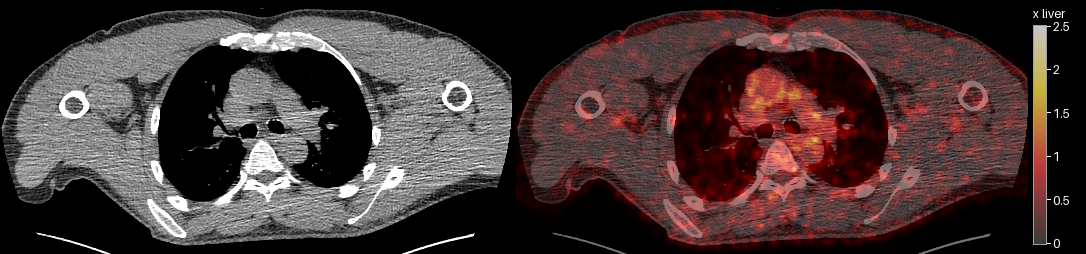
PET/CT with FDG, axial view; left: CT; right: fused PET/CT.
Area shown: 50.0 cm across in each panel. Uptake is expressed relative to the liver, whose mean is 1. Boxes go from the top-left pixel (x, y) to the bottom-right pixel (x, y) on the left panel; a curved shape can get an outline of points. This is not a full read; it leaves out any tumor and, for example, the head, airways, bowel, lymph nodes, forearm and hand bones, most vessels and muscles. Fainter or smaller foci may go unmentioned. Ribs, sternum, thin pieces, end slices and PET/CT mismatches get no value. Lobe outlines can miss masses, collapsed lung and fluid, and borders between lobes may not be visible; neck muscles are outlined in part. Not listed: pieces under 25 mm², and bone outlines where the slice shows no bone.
The slice passes through the chest.
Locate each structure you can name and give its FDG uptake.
[{"structure": "left lower lobe", "location": "(295, 142) to (358, 186)", "uptake": "mean uptake 0.4 times the liver's"}, {"structure": "right lower lobe", "location": "(167, 144) to (244, 200)", "uptake": "mean uptake 0.3 times the liver's"}, {"structure": "left upper lobe", "location": "(278, 50) to (370, 170)", "uptake": "mean uptake 0.2 times the liver's"}, {"structure": "right upper lobe", "location": "(159, 49) to (251, 175)", "uptake": "mean uptake 0.2 times the liver's"}, {"structure": "aorta", "location": "(232, 69) to (274, 104) and (279, 133) to (307, 163)", "uptake": "mean uptake 0.9 times the liver's"}, {"structure": "pulmonary artery", "location": "(272, 85) to (316, 138) and (248, 109) to (265, 121)", "uptake": "mean uptake 0.9 times the liver's"}, {"structure": "left deep back muscles", "location": "(272, 191) to (308, 219)", "uptake": "mean uptake 0.3 times the liver's"}, {"structure": "right deep back muscles", "location": "(229, 194) to (263, 221)", "uptake": "mean uptake 0.5 times the liver's"}, {"structure": "left humerus", "location": "(442, 80) to (471, 110)", "uptake": "mean uptake 0.4 times the liver's"}, {"structure": "right humerus", "location": "(59, 90) to (89, 118)", "uptake": "mean uptake 0.3 times the liver's"}, {"structure": "left scapula", "location": "outline (394, 167) (398, 167) (403, 170) (403, 174) (399, 182) (394, 187) (381, 191) (374, 199) (368, 209) (360, 217) (354, 222) (351, 223) (349, 222) (349, 219) (354, 218) (365, 211) (372, 201) (376, 192)", "uptake": "mean uptake 0.4 times the liver's"}, {"structure": "right scapula", "location": "outline (148, 199) (167, 213) (185, 235) (176, 236) (164, 227) (151, 211)", "uptake": "mean uptake 0.5 times the liver's"}, {"structure": "sternum", "location": "(251, 34) to (287, 50)"}, {"structure": "vertebrae (parts of two levels)", "location": "(246, 142) to (282, 173) and (272, 177) to (285, 184) and (244, 180) to (288, 201) and (248, 180) to (262, 185)", "uptake": "mean uptake 0.9 times the liver's"}, {"structure": "right ribs", "location": "(151, 106) to (159, 132) and (151, 160) to (160, 181) and (213, 170) to (247, 205) and (167, 196) to (187, 210)"}, {"structure": "left ribs", "location": "(313, 36) to (359, 82) and (372, 126) to (379, 144) and (365, 163) to (374, 179) and (284, 170) to (297, 181) and (340, 186) to (357, 196)"}]